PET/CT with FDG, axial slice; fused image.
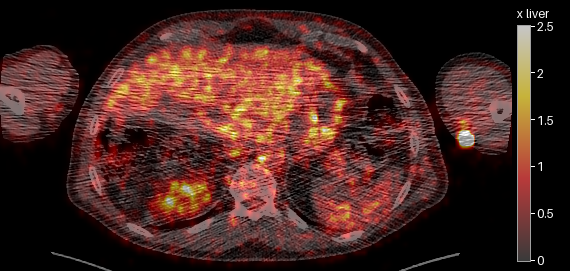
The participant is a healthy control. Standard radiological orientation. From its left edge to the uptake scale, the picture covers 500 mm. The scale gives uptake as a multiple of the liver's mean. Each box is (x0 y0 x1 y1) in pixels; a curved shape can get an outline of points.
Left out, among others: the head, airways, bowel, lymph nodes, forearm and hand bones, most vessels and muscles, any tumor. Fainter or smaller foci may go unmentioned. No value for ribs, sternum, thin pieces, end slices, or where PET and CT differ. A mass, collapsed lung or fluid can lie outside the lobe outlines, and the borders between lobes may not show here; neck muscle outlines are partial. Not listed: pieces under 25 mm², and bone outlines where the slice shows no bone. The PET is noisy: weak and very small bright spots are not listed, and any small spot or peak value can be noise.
Abdominal level.
Right adrenal gland at (218 151 231 159). Liver, (109 43 335 147), here 1.0 times the whole liver's mean. Left lower lobe: (298 212 312 222). Right lower lobe: (156 212 209 228). Pancreas at (336 156 360 181). Spleen (308 166 403 228): mean uptake 0.6 times the liver's. Stomach (278 90 341 156): mean uptake 0.9 times the liver's; in or next to it: peak above 2.5 times the liver's mean, the top of the scale. Aorta (258 143 284 167): mean uptake 0.9 times the liver's. The inferior vena cava is at (224 137 241 147). Left deep back muscles (258 220 317 248): mean uptake 0.2 times the liver's. Right deep back muscles (192 218 250 245): mean uptake 0.2 times the liver's. The left humerus is at (489 100 511 122), mean uptake 0.2 times the liver's. The right humerus is at (0 87 24 114), mean uptake 0.2 times the liver's. Vertebra (229 163 280 220): mean uptake 0.6 times the liver's. Right ribs at (107 69 122 86) and (91 115 97 134) and (89 167 100 194) and (191 218 213 231) and (127 224 153 236). The left ribs are at (395 87 408 105) and (411 134 417 153) and (394 183 410 207) and (288 209 305 227) and (332 231 360 240).
A focus of increased uptake lies in or next to an arm or hand, at (458 130 473 146); peak above 2.5 times the liver's mean, the top of the scale. Focal uptake in the lower chest or upper abdomen, right of the midline, at (166 197 173 205): peak above 2.5 times the liver's mean, the top of the scale. There is a focus of increased uptake in the lower chest or upper abdomen, right of the midline (peak above 2.5 times the liver's mean, the top of the scale), at (182 185 193 196).